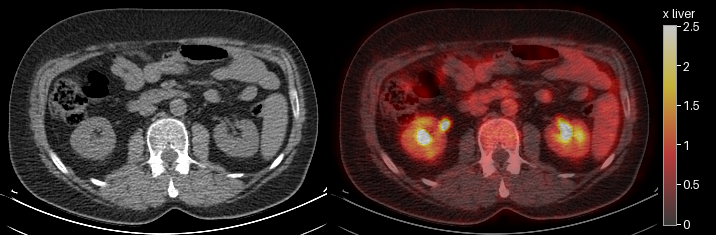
FDG PET/CT, axial view; left: CT; right: fused PET/CT.
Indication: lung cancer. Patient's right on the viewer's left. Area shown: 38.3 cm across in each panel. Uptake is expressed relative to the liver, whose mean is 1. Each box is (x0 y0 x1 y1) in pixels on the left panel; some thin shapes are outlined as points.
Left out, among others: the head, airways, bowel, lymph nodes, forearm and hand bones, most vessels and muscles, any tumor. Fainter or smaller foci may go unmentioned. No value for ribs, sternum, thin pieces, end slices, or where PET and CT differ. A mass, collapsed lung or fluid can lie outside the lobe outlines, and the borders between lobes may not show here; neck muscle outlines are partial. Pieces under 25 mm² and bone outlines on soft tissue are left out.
Abdomen.
The left kidney is at (214 119 258 156), mean uptake 1.2 times the liver's. The right kidney is at (70 116 115 159), mean uptake 1.4 times the liver's. Spleen (261 93 287 159): mean uptake 0.8 times the liver's. Aorta, (169 98 186 115), mean uptake 0.8 times the liver's. Inferior vena cava at (140 105 155 115). The left deep back muscles are at (178 169 236 203), mean uptake 0.2 times the liver's. Right deep back muscles (107 172 166 206): mean uptake 0.2 times the liver's. Left psoas, (191 125 206 158), mean uptake 0.2 times the liver's. Right psoas (129 132 143 162): mean uptake 0.3 times the liver's. Vertebrae (parts of two levels), (147 119 198 176) and (176 165 181 171) and (158 167 163 173) and (168 182 176 196), mean uptake 0.9 times the liver's. The right ribs are at (51 154 66 173) and (91 179 105 185). The left ribs are at (290 96 298 116) and (271 155 282 168) and (228 174 242 177).
Increased uptake in or close to the left kidney lies at (228 122 240 140); peak above 2.5 times the liver's mean, the top of the scale. Increased uptake in or close to the right kidney lies at (86 129 99 144) and (110 120 117 129); highest among them: peak above 2.5 times the liver's mean, the top of the scale.